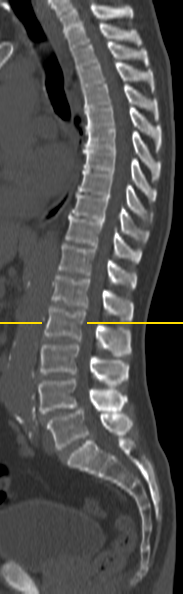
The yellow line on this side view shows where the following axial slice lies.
The slice is at L2.
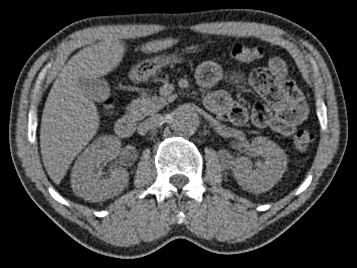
Axial CT, soft-tissue window.
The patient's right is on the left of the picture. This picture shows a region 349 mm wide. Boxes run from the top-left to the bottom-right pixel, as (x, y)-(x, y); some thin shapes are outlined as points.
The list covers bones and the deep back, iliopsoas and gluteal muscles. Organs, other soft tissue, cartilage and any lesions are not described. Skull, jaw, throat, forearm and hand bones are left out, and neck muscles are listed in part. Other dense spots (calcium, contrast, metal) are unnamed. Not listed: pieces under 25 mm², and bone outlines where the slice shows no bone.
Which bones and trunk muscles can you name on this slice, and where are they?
L2 vertebra: (140, 138)-(205, 200). Left 10th rib at (317, 104)-(325, 128). Left 11th rib at (297, 175)-(311, 192). Left 12th rib at (257, 206)-(270, 209). Right 10th rib: (29, 121)-(36, 140). Right 11th rib: (49, 189)-(67, 203). Right 12th rib at (94, 212)-(107, 215). The left deep back muscles are at (188, 195)-(256, 238). Right deep back muscles at (98, 199)-(174, 241). Left psoas at (205, 149)-(220, 183). Right psoas at (137, 152)-(151, 184).